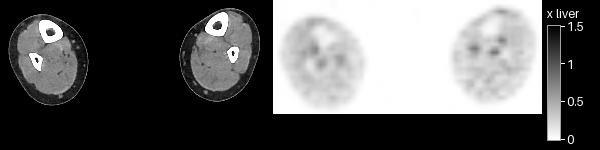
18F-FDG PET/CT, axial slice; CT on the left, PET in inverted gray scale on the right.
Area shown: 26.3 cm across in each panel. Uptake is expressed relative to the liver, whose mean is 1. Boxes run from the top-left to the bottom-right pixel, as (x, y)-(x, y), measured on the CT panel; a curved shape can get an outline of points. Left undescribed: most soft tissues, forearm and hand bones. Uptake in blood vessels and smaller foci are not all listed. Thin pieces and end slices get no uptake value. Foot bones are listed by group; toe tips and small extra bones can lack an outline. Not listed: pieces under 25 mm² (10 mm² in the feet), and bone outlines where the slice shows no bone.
The slice passes through the lower legs.
| Structure | Location | Uptake |
|---|---|---|
| left fibula | (228, 46)-(238, 63) | - |
| right fibula | (30, 52)-(41, 69) | - |
| left tibia | (205, 12)-(229, 37) | mean uptake 0.1 times the liver's |
| right tibia | (39, 20)-(61, 43) | mean uptake 0.1 times the liver's |